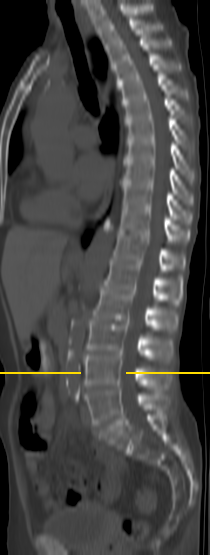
The yellow line on this side view shows where the following axial slice lies.
The line runs through the body of L4.
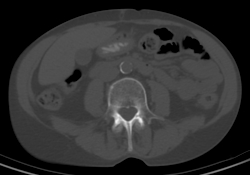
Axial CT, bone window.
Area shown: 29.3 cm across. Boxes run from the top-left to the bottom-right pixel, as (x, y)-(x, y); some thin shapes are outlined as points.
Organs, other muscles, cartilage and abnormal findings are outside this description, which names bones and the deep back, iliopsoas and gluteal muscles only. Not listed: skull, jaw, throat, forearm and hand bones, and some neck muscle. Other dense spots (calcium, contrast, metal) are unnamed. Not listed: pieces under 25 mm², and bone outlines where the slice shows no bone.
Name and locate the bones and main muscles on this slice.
Part of L3 at (116, 124)-(121, 131). L4 vertebra: (105, 78)-(161, 150). The left deep back muscles are at (135, 124)-(181, 156). Right deep back muscles at (77, 125)-(126, 158). Left psoas at (150, 82)-(168, 114). The right psoas is at (84, 80)-(103, 113).